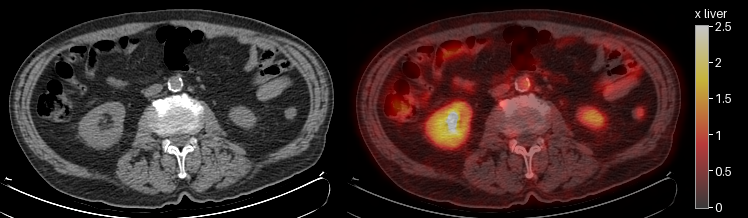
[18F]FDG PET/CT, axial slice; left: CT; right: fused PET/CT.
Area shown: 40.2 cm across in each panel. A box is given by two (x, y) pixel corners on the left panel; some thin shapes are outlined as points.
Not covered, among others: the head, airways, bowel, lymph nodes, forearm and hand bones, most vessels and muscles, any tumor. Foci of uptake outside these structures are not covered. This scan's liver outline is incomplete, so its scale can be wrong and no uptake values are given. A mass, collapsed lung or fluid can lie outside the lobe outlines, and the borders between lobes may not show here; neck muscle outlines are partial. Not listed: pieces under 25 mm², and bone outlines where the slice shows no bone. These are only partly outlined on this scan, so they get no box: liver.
Abdominal level.
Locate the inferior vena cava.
At (145, 84)-(162, 96).
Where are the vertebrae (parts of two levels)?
At (157, 95)-(197, 115) and (191, 138)-(196, 147) and (163, 140)-(169, 151) and outline (170, 146) (177, 148) (180, 152) (186, 146) (192, 147) (192, 150) (188, 151) (184, 156) (183, 168) (185, 175) (183, 177) (178, 175) (180, 170) (178, 160) (174, 153) (168, 151).
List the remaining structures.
Left deep back muscles: (187, 147)-(245, 188)
Left kidney: (229, 106)-(255, 128)
Right deep back muscles: (120, 155)-(175, 190)
Aorta: (168, 75)-(182, 91)
Right psoas: (135, 117)-(150, 146)
Right kidney: (78, 102)-(124, 147)
Left psoas: (205, 109)-(220, 136)